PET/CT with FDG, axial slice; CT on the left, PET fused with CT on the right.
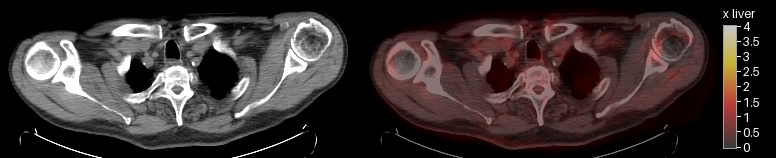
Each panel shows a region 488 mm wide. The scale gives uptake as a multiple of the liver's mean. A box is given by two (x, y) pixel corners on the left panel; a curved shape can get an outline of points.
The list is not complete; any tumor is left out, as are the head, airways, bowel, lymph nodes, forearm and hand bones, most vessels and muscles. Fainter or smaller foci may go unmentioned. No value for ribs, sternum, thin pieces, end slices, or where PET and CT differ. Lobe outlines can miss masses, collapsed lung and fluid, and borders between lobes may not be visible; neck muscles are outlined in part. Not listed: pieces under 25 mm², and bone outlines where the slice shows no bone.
Lower neck and top of the chest.
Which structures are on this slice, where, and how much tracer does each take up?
Left upper lobe (199, 50)-(236, 97): mean uptake 0.3 times the liver's. Right upper lobe at (127, 61)-(152, 92). The left thyroid lobe is at (179, 41)-(184, 46). Right thyroid lobe: (158, 41)-(164, 47). Left deep back muscles (184, 99)-(206, 122): mean uptake 0.3 times the liver's. Right deep back muscles (149, 98)-(173, 123): mean uptake 0.3 times the liver's. Left clavicle, (185, 24)-(215, 40), mean uptake 0.4 times the liver's. Right clavicle, (113, 25)-(160, 36), mean uptake 0.2 times the liver's. The left humerus is at (291, 19)-(331, 61), mean uptake 0.3 times the liver's. Right humerus, (25, 42)-(60, 79), mean uptake 0.2 times the liver's. Left scapula, outline (289, 47) (306, 62) (305, 67) (293, 76) (284, 78) (263, 105) (260, 104) (258, 108) (254, 107) (252, 111) (248, 110) (237, 116) (236, 114) (248, 105) (265, 98) (277, 85) (282, 77) (285, 52), mean uptake 0.4 times the liver's. Right scapula, outline (64, 40) (71, 43) (77, 53) (81, 65) (80, 80) (86, 92) (98, 102) (129, 118) (128, 122) (116, 113) (99, 109) (83, 96) (63, 90) (52, 83) (51, 78) (58, 70) (62, 59) (60, 44), mean uptake 0.3 times the liver's. Vertebrae (parts of two levels), (162, 66)-(185, 75) and outline (182, 71) (187, 73) (189, 89) (193, 93) (182, 106) (179, 125) (176, 111) (167, 97) (160, 96) (153, 100) (150, 97) (164, 87) (166, 78), mean uptake 0.4 times the liver's. Right ribs: (117, 56)-(130, 74) and outline (159, 75) (161, 80) (148, 97) (140, 102) (126, 100) (129, 95) (143, 92) (149, 88). Left ribs at (213, 42)-(234, 57) and (191, 74)-(194, 81) and (233, 78)-(248, 98).